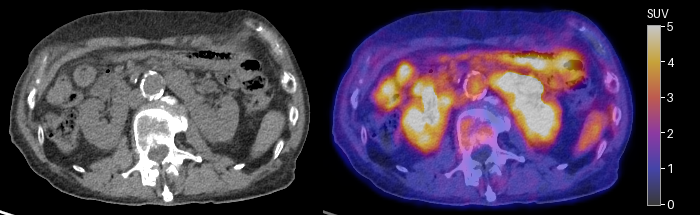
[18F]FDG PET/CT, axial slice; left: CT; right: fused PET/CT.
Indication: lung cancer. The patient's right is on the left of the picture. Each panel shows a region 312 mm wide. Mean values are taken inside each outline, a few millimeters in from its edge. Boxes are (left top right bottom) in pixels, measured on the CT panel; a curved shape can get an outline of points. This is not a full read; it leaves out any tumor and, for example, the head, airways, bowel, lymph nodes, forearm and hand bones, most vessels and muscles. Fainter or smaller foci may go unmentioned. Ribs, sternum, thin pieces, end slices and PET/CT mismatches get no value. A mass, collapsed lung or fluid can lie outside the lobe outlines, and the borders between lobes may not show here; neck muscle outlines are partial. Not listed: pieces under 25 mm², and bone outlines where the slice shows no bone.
Abdominal level.
On this slice:
- Left kidney: (196 95 238 141); above SUV 5, the top of the scale
- Right kidney: (79 99 124 148); SUVmean 4.7
- Spleen: (250 111 284 158); SUVmean 3.0
- Aorta: (141 72 164 98); SUVmean 3.3
- Inferior vena cava: (127 91 141 105)
- Left deep back muscles: (174 161 239 194); SUVmean 1.2
- Right deep back muscles: (87 174 159 199); SUVmean 1.1
- Left psoas: (187 124 204 148)
- Right psoas: (113 138 131 166); SUVmean 1.1
- Vertebrae (parts of two levels): outline 149,109 162,111 182,125 184,120 184,128 174,134 172,142 178,150 200,160 185,157 178,165 163,162 169,147 164,143 151,146 146,157 154,164 148,169 148,183 143,183 138,170 126,176 123,174 139,162 133,125 136,116 and (168 166 175 171) and (149 170 157 185) and (163 188 171 200); SUVmean 2.2
- Right ribs: (28 90 34 107) and (38 128 43 142) and (74 166 83 171)
- Left ribs: (283 74 295 90) and (290 108 297 123) and (275 142 282 157) and (235 165 243 168)
On PET there is increased uptake at (177 73 229 133), in or next to the left kidney (peak above SUV 5, the top of the scale). On PET there is increased uptake at (87 88 114 129), in or next to the right kidney (peak above SUV 5, the top of the scale).
There is also increased uptake at (210 60 218 67) (peak above SUV 5, the top of the scale), outside the named organs.